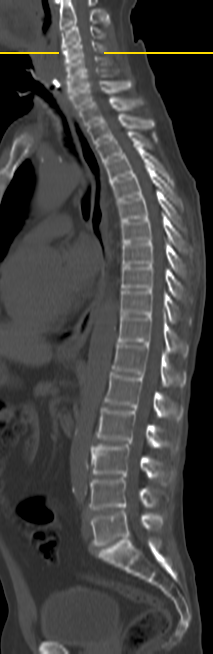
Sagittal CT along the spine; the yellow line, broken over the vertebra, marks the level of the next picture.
The line runs through the body of C4.
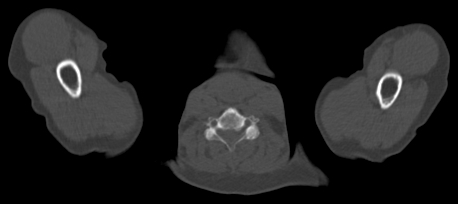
Axial CT, bone window.
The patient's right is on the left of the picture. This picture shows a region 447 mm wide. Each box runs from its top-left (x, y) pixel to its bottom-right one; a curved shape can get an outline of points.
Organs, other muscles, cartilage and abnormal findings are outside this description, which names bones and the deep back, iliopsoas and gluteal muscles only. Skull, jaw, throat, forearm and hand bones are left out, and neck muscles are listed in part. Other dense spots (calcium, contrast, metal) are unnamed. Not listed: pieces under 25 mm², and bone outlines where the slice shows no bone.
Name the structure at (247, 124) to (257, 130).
Part of C5.
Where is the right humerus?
At (56, 57) to (82, 99).
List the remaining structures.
Left humerus: (375, 70) to (402, 109)
C4 vertebra: outline (229, 107) (242, 117) (252, 115) (258, 118) (255, 123) (245, 119) (238, 130) (215, 129) (215, 133) (229, 144) (234, 144) (245, 131) (257, 129) (257, 136) (252, 139) (244, 137) (234, 144) (232, 151) (221, 140) (205, 137) (205, 129) (209, 128) (205, 123) (209, 117) (218, 118)